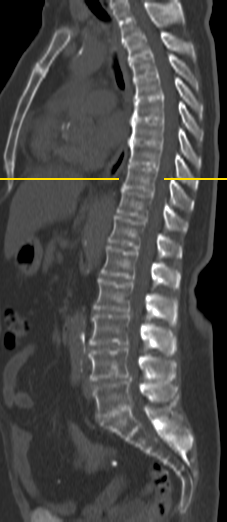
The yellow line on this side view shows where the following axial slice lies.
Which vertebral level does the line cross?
The line runs through the body of T10.
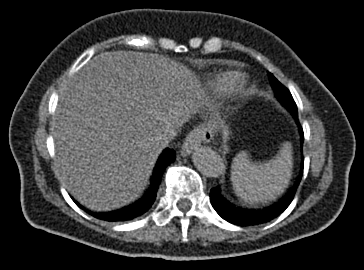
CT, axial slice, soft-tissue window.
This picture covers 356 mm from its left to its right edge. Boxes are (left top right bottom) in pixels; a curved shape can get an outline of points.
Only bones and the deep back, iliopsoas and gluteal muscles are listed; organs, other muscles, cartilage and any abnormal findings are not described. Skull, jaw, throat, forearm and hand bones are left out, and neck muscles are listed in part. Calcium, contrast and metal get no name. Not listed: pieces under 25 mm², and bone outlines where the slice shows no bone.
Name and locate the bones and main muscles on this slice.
Anatomy:
- Part of T9: (181 218 188 236)
- T10 vertebra: (155 167 205 225)
- Left 6th rib: (289 86 302 109)
- Left 7th rib: (303 123 308 140)
- Left 8th rib: (303 158 308 177)
- Left 9th rib: (263 200 296 230)
- Left 10th rib: outline 206,197 216,214 226,222 236,226 236,230 229,230 212,222 203,204
- Right 6th rib: (70 52 91 71)
- Right 7th rib: (49 95 55 113)
- Right 8th rib: (47 138 54 156)
- Right 9th rib: (63 189 89 219)
- Right 10th rib: (115 217 148 230) and (160 199 164 206) and (151 212 157 219)
- Sternum: (177 46 185 50)
- Left deep back muscles: (189 223 229 242)
- Right deep back muscles: (138 223 180 240)